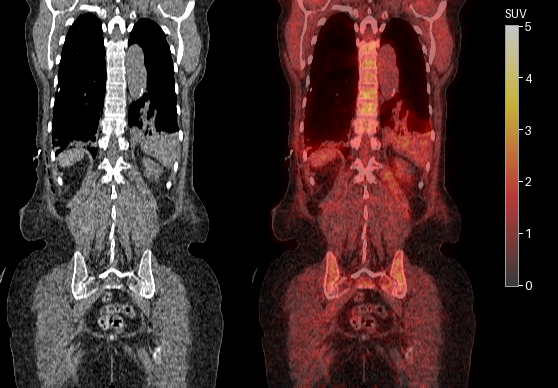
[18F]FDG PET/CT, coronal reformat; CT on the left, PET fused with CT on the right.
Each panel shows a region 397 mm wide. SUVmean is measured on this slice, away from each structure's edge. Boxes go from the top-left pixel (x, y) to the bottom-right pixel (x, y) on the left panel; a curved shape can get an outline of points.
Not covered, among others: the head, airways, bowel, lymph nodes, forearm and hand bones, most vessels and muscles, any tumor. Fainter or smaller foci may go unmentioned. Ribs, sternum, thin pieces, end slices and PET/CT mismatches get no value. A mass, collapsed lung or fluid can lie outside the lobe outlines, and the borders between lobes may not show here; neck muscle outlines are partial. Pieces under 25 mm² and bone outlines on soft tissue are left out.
The plane lies in the back part of the trunk.
Structures:
Left kidney: (143, 157) to (161, 179)
Liver: (57, 148) to (84, 166); SUVmean about 1.9
Left lower lobe: (129, 73) to (178, 132) and (149, 129) to (150, 134); SUVmean about 0.7
Right lower lobe: (52, 54) to (105, 153) and (87, 146) to (96, 156); SUVmean about 0.5
Left upper lobe: (127, 19) to (173, 87); SUVmean about 0.4
Right upper lobe: (57, 13) to (103, 83); SUVmean about 0.4
Spleen: (141, 135) to (179, 168); SUVmean about 1.7
Aorta: (126, 45) to (145, 100); SUVmean about 1.3
Left deep back muscles: (115, 176) to (153, 267) and (120, 0) to (135, 18); SUVmean about 1.1
Right deep back muscles: (69, 184) to (111, 271) and (99, 0) to (114, 18); SUVmean about 1.0
Left gluteus maximus: (142, 268) to (188, 387); SUVmean about 0.9
Right gluteus maximus: (36, 264) to (78, 387); SUVmean about 0.9
Left gluteus medius: (152, 259) to (164, 284); SUVmean about 0.9
Right gluteus medius: (66, 272) to (68, 276)
Left ilium: (138, 249) to (154, 297); SUVmean about 2.0
Left ischium: (153, 347) to (159, 357)
Right ilium: (71, 251) to (86, 299); SUVmean about 1.9
Sacrum: outline (111, 266) (121, 274) (132, 272) (133, 276) (143, 281) (141, 295) (130, 290) (128, 275) (118, 276) (114, 271) (109, 271) (103, 278) (99, 276) and (83, 277) to (96, 297) and (103, 279) to (121, 288); SUVmean about 1.7
Left scapula: outline (188, 2) (193, 2) (193, 5) (189, 14) (179, 24) (182, 53) (179, 61) (177, 61) (179, 46) (177, 22) (173, 18) (163, 16) (158, 7) (165, 15) (179, 17) (183, 14)
Right scapula: outline (44, 0) (50, 0) (54, 9) (73, 6) (71, 10) (63, 8) (62, 12) (58, 12) (54, 17) (54, 27) (49, 43) (51, 60) (49, 68) (48, 39) (52, 25) (52, 13)
Vertebrae (parts of 16 levels): (115, 7) to (118, 14) and (99, 9) to (105, 18) and (130, 13) to (134, 18) and (108, 17) to (124, 25) and (108, 24) to (112, 33) and (119, 24) to (125, 33) and (106, 41) to (124, 55) and (107, 56) to (124, 70) and (106, 71) to (125, 85) and (105, 86) to (125, 100) and (104, 101) to (125, 117) and (102, 118) to (124, 134) and (101, 137) to (108, 149) and (118, 137) to (123, 149) and (97, 157) to (129, 183) and (101, 176) to (104, 183) and (120, 176) to (124, 183) and (111, 186) to (115, 198) and (112, 206) to (114, 218) and (109, 225) to (114, 237) and (111, 240) to (114, 250) and (110, 253) to (112, 261); SUVmean about 2.3
Right ribs: (80, 6) to (100, 14) and (66, 19) to (72, 25) and (102, 24) to (106, 31) and (59, 36) to (64, 44) and (104, 37) to (106, 46) and (55, 56) to (59, 63) and (54, 77) to (56, 87) and (51, 97) to (53, 108) and (48, 122) to (51, 130) and (99, 141) to (101, 147) and (51, 152) to (53, 160) and (58, 176) to (61, 183)
Left ribs: (126, 24) to (132, 31) and (161, 26) to (168, 33) and (124, 37) to (126, 46) and (170, 45) to (173, 53) and (174, 64) to (176, 72) and (174, 84) to (178, 93) and (177, 105) to (179, 113) and (179, 129) to (181, 140) and (124, 142) to (127, 149) and (174, 161) to (176, 170) and (166, 182) to (170, 186)